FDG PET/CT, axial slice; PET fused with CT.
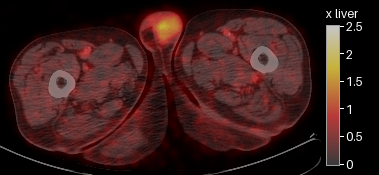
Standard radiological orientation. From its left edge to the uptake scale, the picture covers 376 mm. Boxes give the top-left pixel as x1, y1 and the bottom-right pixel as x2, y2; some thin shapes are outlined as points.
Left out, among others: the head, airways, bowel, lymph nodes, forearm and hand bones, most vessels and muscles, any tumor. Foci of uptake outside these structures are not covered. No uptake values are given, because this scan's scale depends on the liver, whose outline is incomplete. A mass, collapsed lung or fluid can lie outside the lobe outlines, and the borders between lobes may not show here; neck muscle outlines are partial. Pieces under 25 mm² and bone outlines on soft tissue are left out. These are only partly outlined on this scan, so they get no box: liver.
Upper thighs.
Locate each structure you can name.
| Structure | Location |
|---|---|
| left gluteus maximus | x1=242 y1=93 x2=272 y2=118 |
| right gluteus maximus | x1=62 y1=113 x2=104 y2=136 and x1=109 y1=128 x2=138 y2=150 |
| left femur | x1=251 y1=46 x2=277 y2=73 |
| right femur | x1=48 y1=70 x2=74 y2=98 |